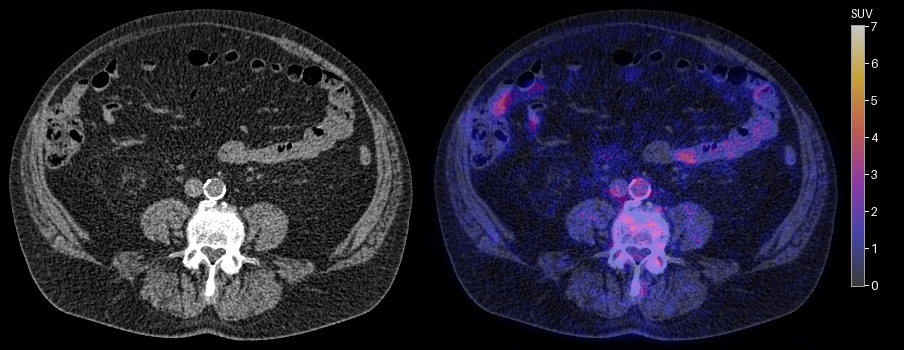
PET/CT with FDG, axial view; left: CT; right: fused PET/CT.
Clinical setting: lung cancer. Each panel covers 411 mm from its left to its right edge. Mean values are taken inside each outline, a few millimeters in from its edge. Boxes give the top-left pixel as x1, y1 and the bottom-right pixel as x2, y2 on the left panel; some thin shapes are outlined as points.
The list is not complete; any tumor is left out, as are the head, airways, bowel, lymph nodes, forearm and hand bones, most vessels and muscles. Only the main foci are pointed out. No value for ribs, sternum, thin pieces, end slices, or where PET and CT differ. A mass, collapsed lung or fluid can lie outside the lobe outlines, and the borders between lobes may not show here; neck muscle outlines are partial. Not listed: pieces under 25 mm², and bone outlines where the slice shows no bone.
Abdominal level.
The aorta is at x1=203 y1=178 x2=225 y2=199, SUVmean about 2.2. The inferior vena cava is at x1=185 y1=178 x2=202 y2=195, SUVmean about 1.9. The left deep back muscles are at x1=219 y1=269 x2=279 y2=317, SUVmean about 0.9. The right deep back muscles are at x1=142 y1=266 x2=204 y2=314, SUVmean about 0.8. Left psoas, x1=248 y1=204 x2=285 y2=249, SUVmean about 1.2. The right psoas is at x1=145 y1=200 x2=185 y2=240, SUVmean about 1.2. Vertebrae (parts of two levels), outline 199,206 205,210 233,213 242,224 238,251 243,257 258,261 243,262 238,271 233,272 225,260 216,263 225,256 224,248 200,246 199,251 211,266 215,266 210,296 205,293 211,267 202,257 186,266 181,256 169,256 189,245 188,224 200,211 and x1=193 y1=260 x2=198 y2=268 and x1=222 y1=261 x2=230 y2=271, SUVmean about 2.0.